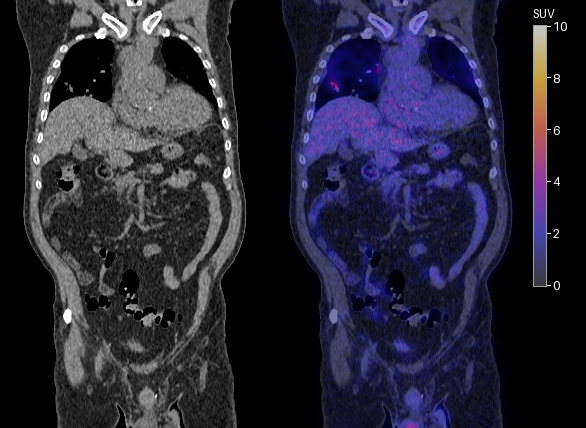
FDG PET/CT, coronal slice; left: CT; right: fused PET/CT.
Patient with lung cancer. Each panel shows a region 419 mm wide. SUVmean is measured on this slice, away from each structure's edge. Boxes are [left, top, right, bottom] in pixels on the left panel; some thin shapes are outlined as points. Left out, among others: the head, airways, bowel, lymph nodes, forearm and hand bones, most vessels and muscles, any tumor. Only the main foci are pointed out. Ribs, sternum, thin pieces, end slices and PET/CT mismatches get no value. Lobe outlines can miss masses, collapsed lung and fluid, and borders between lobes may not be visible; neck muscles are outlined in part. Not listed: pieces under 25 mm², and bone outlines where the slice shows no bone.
The plane lies in the middle of the trunk.
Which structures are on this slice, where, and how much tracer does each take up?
[{"structure": "urinary bladder", "location": "[128, 342, 141, 350]"}, {"structure": "gallbladder", "location": "[72, 146, 84, 157]", "uptake": "SUVmean 1.4"}, {"structure": "liver", "location": "[39, 98, 162, 166]", "uptake": "SUVmean 2.4"}, {"structure": "right middle lobe", "location": "[49, 83, 111, 110]", "uptake": "SUVmean 0.9"}, {"structure": "left upper lobe", "location": "[162, 38, 217, 108]", "uptake": "SUVmean 1.1"}, {"structure": "right upper lobe", "location": "[56, 38, 112, 87]", "uptake": "SUVmean 1.3"}, {"structure": "pancreas", "location": "outline 147,163 161,163 162,172 160,174 151,174 150,169 146,168 145,172 140,172 139,174 138,172 129,177 126,189 117,194 113,189 115,187 115,178 129,171 142,169 and [117, 197, 121, 202]", "uptake": "SUVmean 1.8"}, {"structure": "stomach", "location": "[161, 143, 182, 159]", "uptake": "SUVmean 2.2"}, {"structure": "right thyroid lobe", "location": "[130, 13, 131, 18]"}, {"structure": "myocardium", "location": "outline 172,84 187,84 205,99 210,107 211,114 203,125 184,130 166,130 159,125 151,113 160,110 158,96", "uptake": "SUVmean 1.6"}, {"structure": "right atrium", "location": "[112, 96, 145, 129]", "uptake": "SUVmean 2.4"}, {"structure": "left ventricle", "location": "[163, 92, 204, 123] and [151, 99, 160, 112]", "uptake": "SUVmean 1.9"}, {"structure": "right ventricle", "location": "[145, 113, 165, 130]", "uptake": "SUVmean 2.1"}, {"structure": "aorta", "location": "[121, 41, 153, 108]", "uptake": "SUVmean 1.9"}, {"structure": "right external iliac or femoral artery", "location": "[94, 349, 101, 373]"}, {"structure": "portal and splenic vein", "location": "[129, 176, 138, 181] and [93, 148, 101, 153]"}, {"structure": "pulmonary artery", "location": "[143, 66, 163, 89]", "uptake": "SUVmean 1.9"}, {"structure": "right iliopsoas", "location": "[74, 332, 84, 356]"}, {"structure": "right ilium", "location": "[63, 308, 70, 322]"}, {"structure": "left clavicle", "location": "[143, 11, 160, 33]", "uptake": "SUVmean 2.2"}, {"structure": "right clavicle", "location": "[102, 13, 126, 37]", "uptake": "SUVmean 2.1"}, {"structure": "right ribs", "location": "[94, 28, 106, 37] and [76, 36, 82, 38] and [60, 45, 65, 52] and [52, 60, 59, 67] and [47, 77, 52, 83] and [44, 92, 48, 100] and [41, 111, 46, 121] and [37, 133, 41, 142] and [34, 154, 37, 162] and [37, 180, 39, 187]"}, {"structure": "left ribs", "location": "[160, 26, 168, 37] and [180, 36, 187, 38] and [194, 47, 201, 52] and [202, 60, 209, 68] and [209, 79, 215, 87] and [218, 98, 221, 106] and [222, 118, 227, 129] and [226, 141, 229, 147] and [224, 167, 229, 175]"}]
There is a focus of increased uptake in the right lung field, in or next to the right middle lobe (peak SUV 4.3 in this picture), at [64, 81, 71, 87].